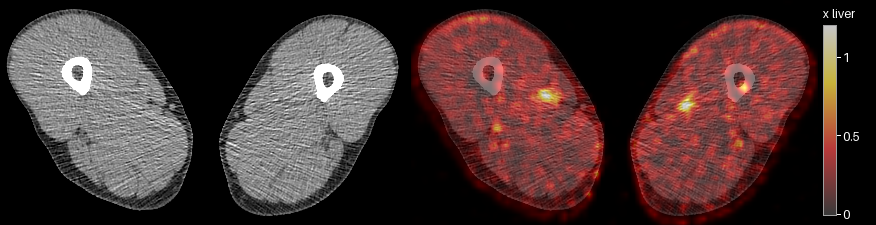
18F-FDG PET/CT, transverse slice; CT on the left, PET fused with CT on the right.
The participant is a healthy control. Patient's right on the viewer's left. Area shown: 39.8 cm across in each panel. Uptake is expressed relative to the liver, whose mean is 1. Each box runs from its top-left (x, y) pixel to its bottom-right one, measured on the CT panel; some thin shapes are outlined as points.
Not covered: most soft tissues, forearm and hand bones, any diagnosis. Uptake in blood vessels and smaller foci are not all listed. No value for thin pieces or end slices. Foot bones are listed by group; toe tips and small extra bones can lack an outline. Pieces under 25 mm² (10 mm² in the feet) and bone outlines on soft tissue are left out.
Thighs.
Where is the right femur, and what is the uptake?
At (61, 56) to (92, 95); mean uptake 0.2 times the liver's.
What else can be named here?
Left femur: (313, 63) to (343, 101); mean uptake 0.2 times the liver's